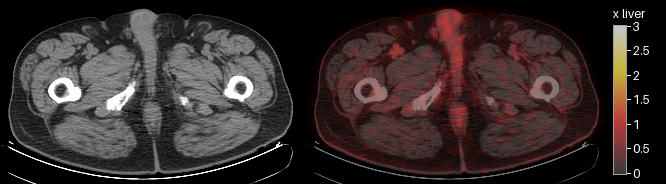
[18F]FDG PET/CT, axial slice; CT on the left, PET fused with CT on the right.
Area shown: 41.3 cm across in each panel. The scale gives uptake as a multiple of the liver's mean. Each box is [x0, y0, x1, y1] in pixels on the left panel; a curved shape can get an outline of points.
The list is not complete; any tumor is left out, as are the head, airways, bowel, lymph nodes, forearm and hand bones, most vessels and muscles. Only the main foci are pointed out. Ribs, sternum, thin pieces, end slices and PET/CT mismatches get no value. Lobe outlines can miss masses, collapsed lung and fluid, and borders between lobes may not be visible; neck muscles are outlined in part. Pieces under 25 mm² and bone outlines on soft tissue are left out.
Pelvic level.
[{"structure": "left gluteus maximus", "location": "[177, 112, 255, 154]", "uptake": "mean uptake 0.2 times the liver's"}, {"structure": "right gluteus maximus", "location": "[53, 117, 133, 156]", "uptake": "mean uptake 0.2 times the liver's"}, {"structure": "left ischium", "location": "[181, 98, 186, 104]"}, {"structure": "right inferior pubic (ischiopubic) ramus and ischium", "location": "[108, 84, 133, 109]"}, {"structure": "left femur", "location": "[225, 75, 252, 100]", "uptake": "mean uptake 0.3 times the liver's"}, {"structure": "right femur", "location": "[48, 77, 80, 102]", "uptake": "mean uptake 0.3 times the liver's"}]